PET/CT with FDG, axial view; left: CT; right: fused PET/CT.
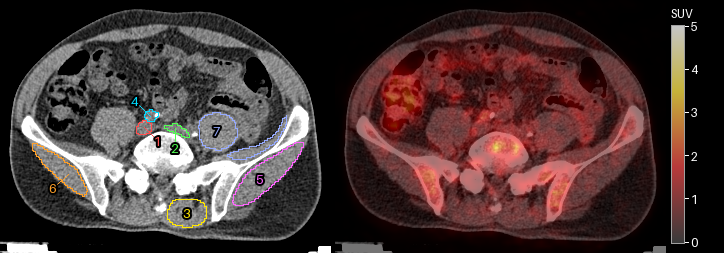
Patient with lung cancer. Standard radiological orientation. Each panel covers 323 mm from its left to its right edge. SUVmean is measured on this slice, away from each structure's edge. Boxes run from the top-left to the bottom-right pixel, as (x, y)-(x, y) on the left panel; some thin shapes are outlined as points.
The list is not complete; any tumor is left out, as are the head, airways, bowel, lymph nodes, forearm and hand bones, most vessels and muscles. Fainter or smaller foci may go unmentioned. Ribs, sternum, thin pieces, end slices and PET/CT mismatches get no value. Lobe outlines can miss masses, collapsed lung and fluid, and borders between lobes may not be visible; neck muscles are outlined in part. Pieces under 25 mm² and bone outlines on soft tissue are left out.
The slice passes through the pelvis.
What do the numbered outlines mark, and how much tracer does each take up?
1: right iliac vein
2: left iliac vein
3: left deep back muscles, SUVmean 0.7
4: right iliac artery
5: left gluteus medius, SUVmean 0.6
6: right gluteus medius, SUVmean 0.7
7: left psoas and iliacus, SUVmean 0.8
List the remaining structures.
Left iliac artery: (185, 123)-(198, 136)
Right deep back muscles: (113, 191)-(154, 222); SUVmean 0.7
Left gluteus maximus: (241, 211)-(249, 214)
Right psoas: (92, 108)-(134, 150); SUVmean 0.8
Right iliacus: (55, 140)-(91, 153)
Left ilium: outline (296, 104) (307, 111) (305, 135) (243, 172) (230, 194) (224, 215) (218, 221) (211, 221) (211, 200) (225, 162) (245, 164) (270, 150) (282, 138); SUVmean 1.5
Right ilium: outline (25, 116) (30, 116) (56, 147) (76, 157) (99, 157) (99, 169) (107, 191) (104, 215) (94, 206) (84, 177) (70, 160) (22, 132); SUVmean 1.6
Sacrum: (174, 162)-(224, 189) and (100, 159)-(149, 182); SUVmean 1.4
Vertebra: (134, 133)-(192, 164) and (131, 182)-(146, 193) and (176, 185)-(189, 193); SUVmean 1.8